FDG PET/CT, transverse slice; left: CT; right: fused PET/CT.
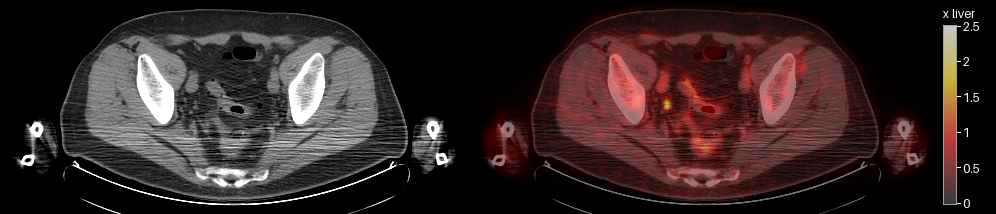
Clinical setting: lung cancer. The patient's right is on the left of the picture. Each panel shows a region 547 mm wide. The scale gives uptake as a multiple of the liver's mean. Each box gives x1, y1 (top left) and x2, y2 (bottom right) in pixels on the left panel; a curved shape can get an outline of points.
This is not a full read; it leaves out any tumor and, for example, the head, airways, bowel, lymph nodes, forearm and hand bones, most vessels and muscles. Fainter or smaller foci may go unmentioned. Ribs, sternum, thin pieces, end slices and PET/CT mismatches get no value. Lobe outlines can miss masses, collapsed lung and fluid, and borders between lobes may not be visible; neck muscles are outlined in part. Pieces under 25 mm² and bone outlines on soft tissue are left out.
The slice passes through the pelvis.
Left external iliac artery: x1=270 y1=67 x2=276 y2=76. Right external iliac artery at x1=191 y1=73 x2=197 y2=80. Left external iliac vein at x1=267 y1=77 x2=278 y2=92. Right external iliac vein at x1=186 y1=77 x2=197 y2=92. The left gluteus maximus is at outline 372,115 370,130 361,140 324,155 285,176 273,175 274,168 285,157 316,134 338,124, mean uptake 0.3 times the liver's. Right gluteus maximus, outline 91,108 109,118 126,121 176,152 190,167 195,178 184,178 171,169 98,135 89,123 88,114, mean uptake 0.4 times the liver's. Left gluteus medius, x1=316 y1=55 x2=374 y2=128, mean uptake 0.3 times the liver's. The right gluteus medius is at x1=89 y1=55 x2=125 y2=118, mean uptake 0.4 times the liver's. The left gluteus minimus is at x1=318 y1=55 x2=343 y2=116, mean uptake 0.3 times the liver's. The right gluteus minimus is at x1=116 y1=52 x2=151 y2=117, mean uptake 0.4 times the liver's. Left iliopsoas, x1=279 y1=39 x2=328 y2=82, mean uptake 0.4 times the liver's. Right iliopsoas, x1=137 y1=41 x2=184 y2=86, mean uptake 0.5 times the liver's. The left ilium is at x1=289 y1=53 x2=324 y2=123, mean uptake 0.6 times the liver's. Right ilium x1=137 y1=55 x2=173 y2=123: mean uptake 0.7 times the liver's. Sacrum, x1=196 y1=168 x2=249 y2=186 and x1=252 y1=170 x2=267 y2=179, mean uptake 0.4 times the liver's.